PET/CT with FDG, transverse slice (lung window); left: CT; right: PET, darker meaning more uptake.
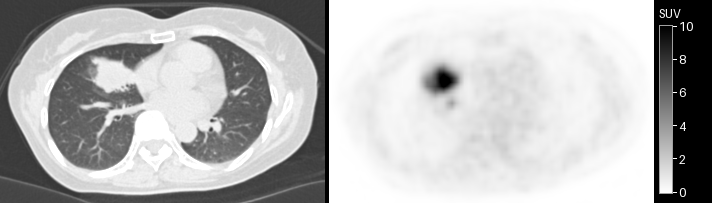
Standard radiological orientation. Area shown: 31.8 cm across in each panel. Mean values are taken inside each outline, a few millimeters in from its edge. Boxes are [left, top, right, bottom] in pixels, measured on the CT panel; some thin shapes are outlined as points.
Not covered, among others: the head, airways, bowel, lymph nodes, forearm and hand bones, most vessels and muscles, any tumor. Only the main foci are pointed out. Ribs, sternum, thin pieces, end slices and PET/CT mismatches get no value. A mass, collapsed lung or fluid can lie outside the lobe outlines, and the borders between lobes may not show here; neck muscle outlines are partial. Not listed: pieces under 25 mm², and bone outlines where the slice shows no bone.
The slice passes through the chest.
Structures:
- Lower lobe of the left lung: [184, 112, 265, 163]; mean SUV 0.6
- Lower lobe of the right lung: [48, 78, 134, 169] and [135, 95, 142, 104] and [124, 112, 131, 118]; mean SUV 0.5
- Middle lobe of the right lung: [58, 53, 105, 86] and [114, 55, 140, 63] and [133, 85, 139, 95]
- Upper lobe of the left lung: [192, 36, 271, 118]; mean SUV 0.4
- Upper lobe of the right lung: [86, 42, 162, 60]
- Left atrium: [151, 88, 205, 118]; mean SUV 1.3
- Right atrium: [135, 58, 157, 89]; mean SUV 1.1
- Right ventricle: [177, 44, 210, 71]; mean SUV 1.1
- Aorta: [160, 62, 193, 87] and [175, 121, 196, 141]; mean SUV 1.3
- Left paraspinal muscles: [160, 161, 200, 180]; mean SUV 0.8
- Right paraspinal muscles: [123, 162, 151, 181]; mean SUV 1.0
- Left scapula: [276, 94, 292, 123]
- Sternum: [150, 31, 174, 42]
- Vertebrae (parts of two levels): [135, 112, 169, 140] and [159, 146, 171, 153] and [139, 149, 148, 154] and [143, 152, 169, 169]
- Right ribs: [60, 53, 79, 66] and [44, 79, 53, 95] and [41, 108, 47, 126] and outline 134,138 137,140 138,147 125,170 102,177 92,175 118,164 128,153 and [49, 141, 65, 166]
- Left ribs: [258, 58, 270, 71] and [271, 87, 277, 104] and [262, 121, 271, 141] and outline 172,137 187,155 212,168 200,169 184,163 170,145 169,141 and [226, 148, 251, 171]
There is a focus of increased uptake in the right lung field (peak above the display maximum of SUV 10), at [93, 63, 131, 96]. There is a focus of increased uptake in the right lung field (SUV up to 3.6 here), at [118, 99, 125, 107].